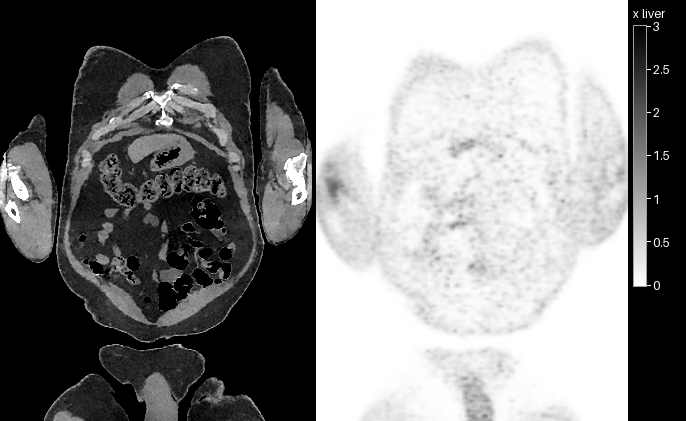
18F-FDG PET/CT, coronal view; left: CT; right: PET, darker meaning more uptake.
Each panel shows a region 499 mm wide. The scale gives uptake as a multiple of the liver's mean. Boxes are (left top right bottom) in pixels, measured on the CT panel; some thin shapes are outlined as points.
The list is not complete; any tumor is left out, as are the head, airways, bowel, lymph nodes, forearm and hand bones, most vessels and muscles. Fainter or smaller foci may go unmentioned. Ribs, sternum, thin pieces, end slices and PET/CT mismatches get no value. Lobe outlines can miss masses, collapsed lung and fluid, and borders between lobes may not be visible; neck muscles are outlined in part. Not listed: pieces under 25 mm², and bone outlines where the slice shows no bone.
The plane lies in the front part of the trunk.
The liver is at (127 134 184 161). Stomach (149 139 195 170): mean uptake 0.3 times the liver's. The left humerus is at (285 152 306 174), mean uptake 0.4 times the liver's. Sternum: (150 89 171 124).